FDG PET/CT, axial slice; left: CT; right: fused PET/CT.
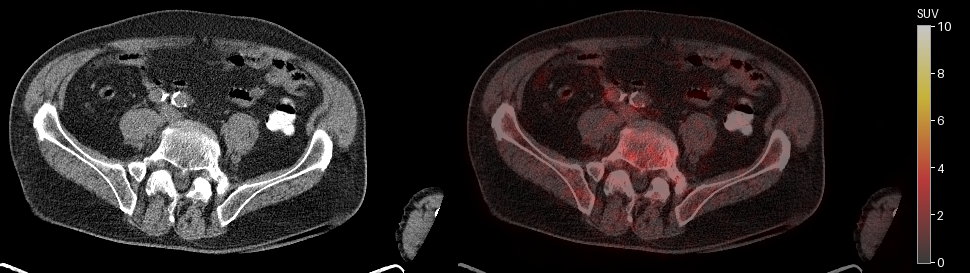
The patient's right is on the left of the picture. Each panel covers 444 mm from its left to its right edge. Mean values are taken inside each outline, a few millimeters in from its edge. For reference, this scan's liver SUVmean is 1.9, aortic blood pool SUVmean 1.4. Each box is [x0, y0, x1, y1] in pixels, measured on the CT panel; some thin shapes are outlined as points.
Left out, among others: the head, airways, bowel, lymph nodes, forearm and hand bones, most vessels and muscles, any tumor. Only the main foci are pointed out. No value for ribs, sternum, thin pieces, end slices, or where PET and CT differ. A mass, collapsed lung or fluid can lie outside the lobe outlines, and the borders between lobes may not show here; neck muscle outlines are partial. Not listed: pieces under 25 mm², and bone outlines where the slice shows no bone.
The slice passes through the pelvis.
Left common iliac artery at [171, 92, 192, 108]. Right iliac artery at [148, 89, 167, 101]. Right common iliac vein: [162, 107, 170, 118]. Left deep back muscles, [179, 204, 216, 237], SUVmean 0.6. The right deep back muscles are at [136, 193, 167, 232], SUVmean 0.8. Left gluteus medius, outline 311,170 318,170 319,180 309,191 258,211 245,212 245,207 260,193, SUVmean 0.6. Right gluteus medius outline 40,142 50,142 93,170 108,185 111,200 105,200 57,171 40,152: SUVmean 0.6. The left psoas is at [223, 115, 256, 157], SUVmean 0.8. Right psoas [122, 109, 159, 143]: SUVmean 0.8. The left ilium is at outline 317,127 322,127 332,142 332,155 325,168 311,169 262,189 245,202 227,225 220,225 217,207 240,185 267,181 293,169 310,148, SUVmean 1.0. Right ilium, outline 48,101 55,105 62,131 83,152 99,161 119,164 124,169 128,186 136,196 132,214 120,209 116,193 99,172 53,141 40,138 34,128 34,116 43,102, SUVmean 1.1. Sacrum, [128, 161, 145, 181] and [217, 181, 228, 194], SUVmean 1.1. The vertebra is at [145, 129, 225, 180] and outline 166,173 178,195 172,211 169,206 174,201 173,196 161,189 153,189 156,179 and [186, 184, 205, 198], SUVmean 2.1.